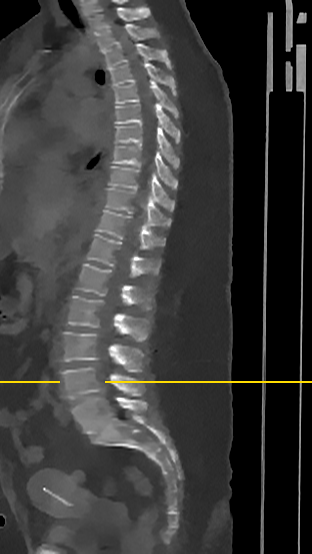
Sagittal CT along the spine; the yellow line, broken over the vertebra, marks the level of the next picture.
The line runs through the body of L4.
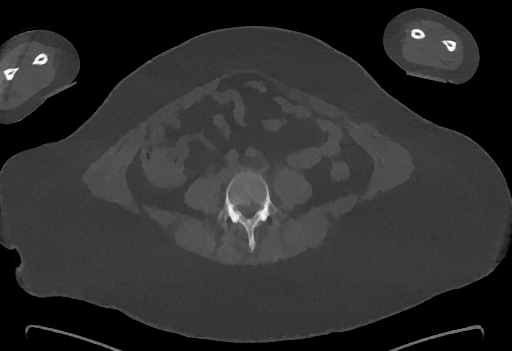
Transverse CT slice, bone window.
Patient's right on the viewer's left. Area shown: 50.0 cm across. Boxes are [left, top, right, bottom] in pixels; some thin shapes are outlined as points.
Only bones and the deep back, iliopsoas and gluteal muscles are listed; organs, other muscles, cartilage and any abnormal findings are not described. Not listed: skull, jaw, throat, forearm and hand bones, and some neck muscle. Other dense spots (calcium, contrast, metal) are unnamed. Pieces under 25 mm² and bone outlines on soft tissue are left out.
L4 vertebra: [218, 173, 284, 251]. Left deep back muscles at [257, 217, 325, 261]. The right deep back muscles are at [177, 225, 247, 261]. Left psoas: [272, 168, 308, 207]. Right psoas at [188, 176, 220, 210].